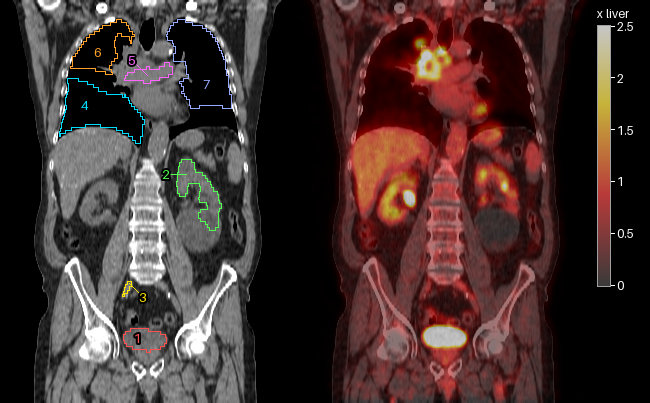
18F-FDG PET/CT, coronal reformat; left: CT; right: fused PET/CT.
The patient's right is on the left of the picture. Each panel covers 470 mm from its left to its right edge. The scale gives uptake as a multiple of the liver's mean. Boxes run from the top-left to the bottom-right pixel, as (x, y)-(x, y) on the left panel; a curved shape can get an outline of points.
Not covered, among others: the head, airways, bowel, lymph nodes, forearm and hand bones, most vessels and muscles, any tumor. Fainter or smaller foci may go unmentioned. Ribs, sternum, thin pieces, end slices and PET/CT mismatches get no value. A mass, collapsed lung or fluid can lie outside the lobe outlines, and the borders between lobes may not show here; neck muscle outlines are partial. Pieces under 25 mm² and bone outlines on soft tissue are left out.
The plane lies in the middle of the trunk.
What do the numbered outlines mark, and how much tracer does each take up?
1: urinary bladder, peak over 2.5 x liver, where the scale ends
2: left kidney, mean uptake 0.9 times the liver's
3: right iliac vein
4: right lower lobe, mean uptake 0.3 times the liver's
5: pulmonary artery, mean uptake 0.9 times the liver's
6: right upper lobe, mean uptake 0.4 times the liver's
7: left upper lobe, mean uptake 0.2 times the liver's
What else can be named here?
Right adrenal gland: (117, 162)-(127, 174)
Right kidney: (79, 178)-(117, 224); mean uptake 1.6 times the liver's
Liver: (55, 128)-(129, 218); mean uptake on this slice 1.1 times the whole liver's mean
Left lower lobe: (170, 106)-(236, 136); mean uptake 0.2 times the liver's
Right middle lobe: (68, 69)-(128, 96); mean uptake 0.3 times the liver's
Pancreas: (197, 153)-(215, 171); mean uptake 0.4 times the liver's
Spleen: (227, 141)-(241, 183); mean uptake 0.7 times the liver's
Stomach: (176, 128)-(204, 149); mean uptake 1.0 times the liver's
Myocardium: (178, 109)-(183, 118)
Left atrium: (134, 84)-(172, 115); mean uptake 0.8 times the liver's
Aorta: (148, 122)-(169, 161) and (153, 41)-(169, 55); mean uptake 0.9 times the liver's
Left iliac vein: outline (159, 278) (160, 281) (164, 281) (168, 287) (169, 293) (177, 300) (180, 309) (179, 315) (173, 305) (170, 294) (166, 293) (165, 290) (159, 290) (159, 287) (155, 286) (155, 281) (158, 281)
Inferior vena cava: (120, 144)-(131, 158)
Left gluteus medius: (226, 284)-(238, 333); mean uptake 0.2 times the liver's
Right gluteus medius: (51, 275)-(70, 343); mean uptake 0.3 times the liver's
Left gluteus minimus: (214, 294)-(227, 340); mean uptake 0.2 times the liver's
Right gluteus minimus: (69, 287)-(82, 340); mean uptake 0.4 times the liver's
Left iliopsoas: outline (165, 206) (168, 206) (169, 215) (178, 240) (188, 259) (194, 293) (199, 294) (202, 287) (207, 287) (218, 275) (218, 283) (214, 293) (209, 297) (205, 305) (199, 309) (198, 315) (192, 321) (184, 321) (175, 287) (168, 271) and (203, 347)-(218, 374); mean uptake 0.3 times the liver's
Right iliopsoas: outline (125, 203) (128, 209) (126, 261) (119, 286) (112, 300) (110, 315) (102, 315) (98, 306) (86, 293) (83, 272) (87, 272) (94, 287) (99, 286) (102, 280) (103, 262) (112, 240) (116, 222) and (78, 366)-(90, 383); mean uptake 0.3 times the liver's
Left ilium and acetabulum: outline (223, 262) (235, 272) (235, 280) (232, 280) (229, 286) (225, 287) (225, 290) (213, 306) (210, 333) (208, 336) (200, 336) (199, 340) (191, 347) (190, 352) (183, 352) (182, 355) (177, 355) (174, 352) (174, 347) (178, 331) (184, 325) (188, 325) (189, 322) (194, 322) (198, 318) (208, 300) (215, 293) (222, 274); mean uptake 0.3 times the liver's
Left pubic bone: (150, 359)-(163, 377); mean uptake 0.5 times the liver's
Right ilium and acetabulum: outline (70, 259) (77, 259) (85, 293) (95, 303) (101, 315) (108, 319) (117, 334) (119, 347) (117, 355) (113, 355) (112, 346) (97, 340) (96, 336) (93, 337) (93, 340) (86, 336) (83, 306) (71, 278) (65, 271) (65, 266) (68, 265); mean uptake 0.4 times the liver's
Right pubic bone: (132, 362)-(145, 380); mean uptake 0.4 times the liver's
Sacrum: (132, 272)-(160, 283); mean uptake 0.6 times the liver's
Left clavicle: (186, 3)-(195, 11)
Right clavicle: (97, 3)-(106, 11)
Left femur: (191, 341)-(204, 355)
Right femur: (79, 334)-(110, 361); mean uptake 0.2 times the liver's
Right humerus: (38, 0)-(60, 8); mean uptake 0.2 times the liver's
Vertebrae (parts of six levels): (142, 0)-(156, 5) and (136, 159)-(158, 177) and (132, 181)-(161, 202) and (129, 206)-(162, 224) and (129, 228)-(161, 246) and (130, 250)-(163, 268); mean uptake 0.6 times the liver's
Right ribs: (105, 19)-(113, 24) and (88, 25)-(97, 30) and (76, 41)-(81, 46) and (66, 56)-(71, 61) and (62, 72)-(67, 77) and (61, 87)-(66, 96) and (59, 106)-(64, 115) and (53, 131)-(57, 143) and (50, 159)-(52, 168)
Left ribs: (186, 16)-(195, 21) and (206, 25)-(213, 30) and (217, 37)-(223, 46) and (225, 53)-(229, 61) and (227, 69)-(232, 77) and (230, 84)-(234, 93) and (233, 103)-(237, 115) and (238, 131)-(243, 143) and (244, 162)-(247, 171)
Increased uptake in or close to the left kidney lies at (204, 184)-(208, 190); peak over 2.5 x liver, where the scale ends. On PET there is increased uptake at (105, 191)-(116, 205), in or next to the right kidney (peak over 2.5 x liver, where the scale ends).
Increased uptake in the chest, right of the midline, next to the pulmonary artery and the right upper lobe covers (117, 37)-(153, 77) (peak over 2.5 x liver, where the scale ends).